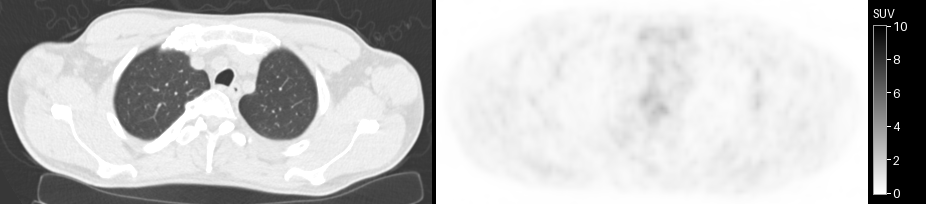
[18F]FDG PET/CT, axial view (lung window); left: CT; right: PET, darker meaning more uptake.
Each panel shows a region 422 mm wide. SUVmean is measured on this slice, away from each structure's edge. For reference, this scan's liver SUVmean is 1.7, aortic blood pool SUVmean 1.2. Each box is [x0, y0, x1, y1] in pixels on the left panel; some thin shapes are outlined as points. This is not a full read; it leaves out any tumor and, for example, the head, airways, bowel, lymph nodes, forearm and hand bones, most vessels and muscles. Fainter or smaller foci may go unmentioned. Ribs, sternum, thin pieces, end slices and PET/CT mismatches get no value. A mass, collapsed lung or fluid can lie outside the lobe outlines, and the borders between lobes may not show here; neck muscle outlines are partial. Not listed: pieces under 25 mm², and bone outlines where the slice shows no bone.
The slice passes through the chest.
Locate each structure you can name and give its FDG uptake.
On this slice:
Left upper lobe: [238, 48, 317, 139]; SUVmean about 0.3, well below the liver
Right upper lobe: [114, 45, 210, 139]; SUVmean about 0.4, well below the liver
Left deep back muscles: [215, 139, 250, 167]; SUVmean about 0.5
Right deep back muscles: [174, 137, 205, 166]; SUVmean about 0.7
Left scapula: outline 363,119 374,120 377,129 360,133 349,149 325,169 323,182 313,184 294,173 285,179 291,167 313,170 340,154 350,144; SUVmean about 0.9
Right scapula: outline 55,104 69,107 76,135 90,150 111,164 132,165 135,173 125,169 102,176 98,172 97,160 76,139 69,123 53,115; SUVmean about 0.9
Sternum: [196, 25, 257, 52]
Vertebrae (parts of two levels): [195, 90, 233, 116] and [177, 119, 205, 144] and [220, 122, 233, 127] and [206, 127, 233, 172] and [232, 134, 244, 144]; SUVmean about 1.8
Right ribs: [162, 28, 182, 49] and [114, 48, 136, 79] and outline 188,105 192,107 195,117 187,119 175,138 164,146 156,150 146,150 148,145 153,144 185,113 and [108, 114, 125, 138]
Left ribs: [269, 36, 279, 44] and [317, 71, 328, 113] and [283, 140, 308, 155]